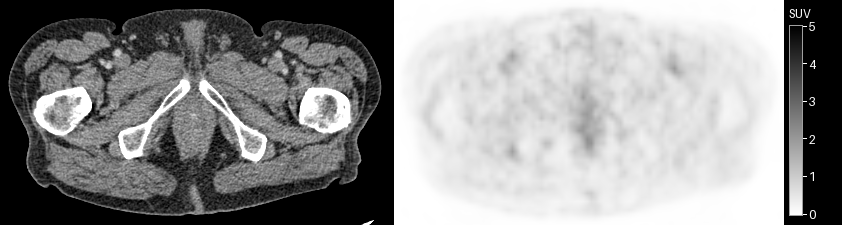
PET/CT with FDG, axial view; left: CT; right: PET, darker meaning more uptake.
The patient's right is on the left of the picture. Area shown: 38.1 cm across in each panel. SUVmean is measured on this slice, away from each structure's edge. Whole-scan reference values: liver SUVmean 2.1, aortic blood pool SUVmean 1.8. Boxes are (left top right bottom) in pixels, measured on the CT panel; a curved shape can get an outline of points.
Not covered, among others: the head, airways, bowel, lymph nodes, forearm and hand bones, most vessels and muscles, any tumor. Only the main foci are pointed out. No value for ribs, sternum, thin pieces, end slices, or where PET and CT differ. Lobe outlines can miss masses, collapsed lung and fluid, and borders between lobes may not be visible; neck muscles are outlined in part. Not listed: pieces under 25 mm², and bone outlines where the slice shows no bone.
Pelvic level.
Outlined structures:
- Left gluteus maximus: (216 143 342 193); mean SUV 0.5
- Right gluteus maximus: (46 145 172 196); mean SUV 0.5
- Left iliopsoas muscle: (294 77 310 91)
- Right iliopsoas muscle: (77 69 101 90); mean SUV 0.8
- Left ischium and pubis: outline 200,78 221,95 243,125 264,135 264,151 258,161 242,156 236,132 200,91; mean SUV 0.5
- Right ischium and pubis: outline 183,78 188,81 188,90 156,118 145,137 141,154 125,157 120,148 120,132 145,123; mean SUV 0.6
- Left femur: (299 87 351 133); mean SUV 0.5
- Right femur: (34 87 91 135); mean SUV 0.5